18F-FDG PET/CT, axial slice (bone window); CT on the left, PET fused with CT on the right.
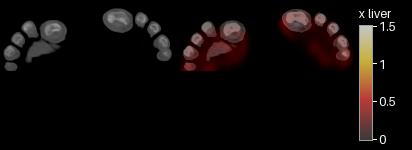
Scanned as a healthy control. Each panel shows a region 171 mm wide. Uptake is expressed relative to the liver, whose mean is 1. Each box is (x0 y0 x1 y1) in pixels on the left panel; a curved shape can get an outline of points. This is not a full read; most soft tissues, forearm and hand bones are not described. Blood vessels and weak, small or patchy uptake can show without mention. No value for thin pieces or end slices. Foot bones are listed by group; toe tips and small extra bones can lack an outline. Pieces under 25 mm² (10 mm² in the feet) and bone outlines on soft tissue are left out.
Ankle or foot level.
Outlined structures:
- Left toe bones: (108 12 127 23) and (138 15 145 22) and (151 24 157 31) and (160 38 166 44)
- Right toe bones: (45 23 60 35) and (24 23 31 31) and (14 35 20 41) and (8 48 12 53)